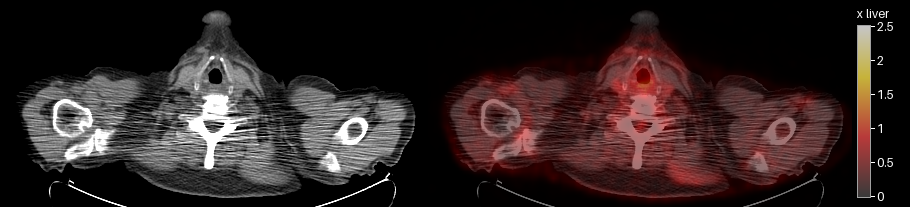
[18F]FDG PET/CT, transverse slice; left: CT; right: fused PET/CT.
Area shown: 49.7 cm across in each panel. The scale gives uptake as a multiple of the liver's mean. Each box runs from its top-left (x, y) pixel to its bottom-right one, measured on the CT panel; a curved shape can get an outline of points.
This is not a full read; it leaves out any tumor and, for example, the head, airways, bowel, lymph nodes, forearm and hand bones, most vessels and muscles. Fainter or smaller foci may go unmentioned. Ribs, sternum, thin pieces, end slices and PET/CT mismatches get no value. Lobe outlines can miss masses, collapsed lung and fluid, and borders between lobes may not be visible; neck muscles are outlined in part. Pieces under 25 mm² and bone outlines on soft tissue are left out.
Level of the lower cervical spine.
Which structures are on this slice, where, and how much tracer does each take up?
Outlined structures:
- Left deep back muscles (part): (217, 140) to (239, 163); mean uptake 0.4 times the liver's
- Right deep back muscles (part): (179, 135) to (203, 161); mean uptake 0.4 times the liver's
- Right clavicle: (94, 129) to (108, 150)
- Left humerus: (337, 117) to (367, 144); mean uptake 0.3 times the liver's
- Right humerus: (53, 99) to (91, 137); mean uptake 0.2 times the liver's
- Left scapula: (327, 154) to (338, 170)
- Right scapula: (65, 134) to (94, 159); mean uptake 0.3 times the liver's
- Cervical vertebrae (parts of two levels): (202, 96) to (227, 113) and outline (201, 113) (224, 117) (231, 114) (234, 120) (246, 119) (245, 123) (237, 125) (232, 132) (225, 133) (215, 143) (212, 165) (209, 168) (204, 166) (208, 142) (186, 120) (179, 118) (182, 114) (195, 118); mean uptake 0.4 times the liver's